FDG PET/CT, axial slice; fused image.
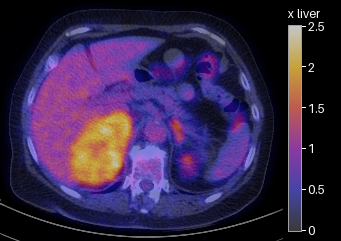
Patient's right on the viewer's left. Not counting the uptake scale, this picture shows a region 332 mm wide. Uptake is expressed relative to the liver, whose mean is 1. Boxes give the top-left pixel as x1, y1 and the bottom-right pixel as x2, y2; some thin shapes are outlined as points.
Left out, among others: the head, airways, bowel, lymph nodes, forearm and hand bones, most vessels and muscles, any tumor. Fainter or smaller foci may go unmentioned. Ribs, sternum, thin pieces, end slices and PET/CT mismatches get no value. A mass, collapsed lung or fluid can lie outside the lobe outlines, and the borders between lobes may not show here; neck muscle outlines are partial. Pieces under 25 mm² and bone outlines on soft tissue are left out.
Abdomen.
| Structure | Location | Uptake |
|---|---|---|
| left adrenal | x1=175 y1=131 x2=185 y2=146 | - |
| left kidney | x1=182 y1=159 x2=192 y2=169 | - |
| liver | x1=33 y1=36 x2=164 y2=185 | mean uptake on this slice 1.0 times the whole liver's mean |
| pancreas | x1=133 y1=85 x2=187 y2=119 and x1=182 y1=124 x2=189 y2=128 | about 0.6 x liver |
| spleen | x1=203 y1=123 x2=249 y2=180 | about 0.7 x liver |
| stomach with its contents | x1=127 y1=65 x2=156 y2=85 | about 0.4 x liver |
| aorta | x1=144 y1=119 x2=167 y2=142 | about 0.9 x liver |
| portal or splenic vein | x1=90 y1=92 x2=130 y2=103 | - |
| left paraspinal muscles | x1=151 y1=197 x2=194 y2=216 | about 0.3 x liver |
| right paraspinal muscles | x1=93 y1=193 x2=138 y2=211 | about 0.4 x liver |
| vertebra | x1=130 y1=149 x2=163 y2=197 | about 0.8 x liver |
| right ribs | x1=45 y1=60 x2=52 y2=70 and x1=28 y1=89 x2=34 y2=105 and x1=28 y1=138 x2=37 y2=161 and x1=121 y1=177 x2=130 y2=188 and x1=61 y1=186 x2=80 y2=198 | - |
| left ribs | x1=241 y1=74 x2=249 y2=90 and x1=252 y1=105 x2=258 y2=120 and x1=245 y1=148 x2=254 y2=169 and x1=163 y1=183 x2=168 y2=191 and x1=205 y1=193 x2=220 y2=202 | - |
There is also increased uptake at x1=107 y1=141 x2=119 y2=170, x1=89 y1=124 x2=113 y2=138 and x1=105 y1=117 x2=128 y2=135 (brightest of these: up to 2.4 x liver).